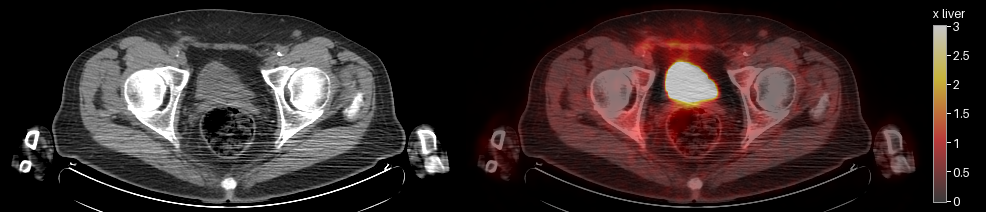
FDG PET/CT, axial view; left: CT; right: fused PET/CT.
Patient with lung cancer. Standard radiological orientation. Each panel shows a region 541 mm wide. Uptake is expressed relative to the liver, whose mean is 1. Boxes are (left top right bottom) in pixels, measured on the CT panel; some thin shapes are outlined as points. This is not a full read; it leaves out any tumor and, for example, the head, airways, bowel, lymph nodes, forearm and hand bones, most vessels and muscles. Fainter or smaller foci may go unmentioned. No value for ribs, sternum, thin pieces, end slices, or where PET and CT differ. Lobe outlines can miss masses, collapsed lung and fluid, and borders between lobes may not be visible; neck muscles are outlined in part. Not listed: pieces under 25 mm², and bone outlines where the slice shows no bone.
Pelvic level.
| Structure | Location | Uptake |
|---|---|---|
| urinary bladder | (196 61 253 99) | peak above 3 times the liver's mean, the top of the scale |
| left external iliac or femoral artery | (277 46 287 56) | - |
| right external iliac or femoral artery | (169 48 178 56) | - |
| left external iliac or femoral vein | (268 54 278 65) | - |
| right external iliac or femoral vein | (177 54 186 66) | - |
| left gluteus maximus | outline 360,120 365,120 365,130 353,145 270,179 255,183 247,181 252,171 287,150 322,132 | mean uptake 0.3 times the liver's |
| right gluteus maximus | outline 88,117 145,135 201,172 206,177 206,182 200,185 192,183 136,156 100,143 87,128 | mean uptake 0.4 times the liver's |
| right gluteus medius | (79 67 105 116) | mean uptake 0.4 times the liver's |
| left gluteus minimus | (339 76 348 99) | - |
| right gluteus minimus | (102 83 127 115) | mean uptake 0.5 times the liver's |
| left iliopsoas | (282 42 325 65) | mean uptake 0.4 times the liver's |
| right iliopsoas | (129 40 172 65) | mean uptake 0.4 times the liver's |
| left hip bone around the acetabulum | outline 279,67 294,69 292,79 283,88 286,102 289,105 293,102 321,110 315,120 295,132 280,146 276,142 281,131 281,114 274,90 262,73 | mean uptake 0.6 times the liver's |
| right hip bone around the acetabulum | (131 67 187 142) | mean uptake 0.7 times the liver's |
| coccyx or lowest sacrum | (221 178 235 188) | - |
| left femur | (288 67 330 111) and (348 97 359 115) | mean uptake 0.1 times the liver's |
| right femur | (125 69 165 110) | mean uptake 0.3 times the liver's |